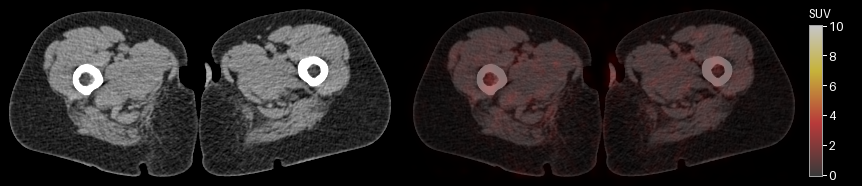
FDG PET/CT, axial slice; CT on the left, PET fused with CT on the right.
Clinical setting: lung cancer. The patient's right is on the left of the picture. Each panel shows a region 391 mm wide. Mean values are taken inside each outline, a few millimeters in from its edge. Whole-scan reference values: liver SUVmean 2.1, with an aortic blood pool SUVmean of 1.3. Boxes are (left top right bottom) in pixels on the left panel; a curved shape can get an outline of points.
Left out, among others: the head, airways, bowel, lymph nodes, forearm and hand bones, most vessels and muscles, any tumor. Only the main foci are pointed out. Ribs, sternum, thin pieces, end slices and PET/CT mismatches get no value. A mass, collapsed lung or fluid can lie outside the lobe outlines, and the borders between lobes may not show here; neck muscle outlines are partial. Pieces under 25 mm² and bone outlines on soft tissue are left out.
Level of the upper thighs, below the pelvic bones.
Left gluteus maximus, (256 98 321 140), SUVmean about 0.5. Right gluteus maximus (73 108 136 144): SUVmean about 0.5. Left femur (298 56 327 85): SUVmean about 0.9. The right femur is at (73 64 102 94), SUVmean about 1.2.